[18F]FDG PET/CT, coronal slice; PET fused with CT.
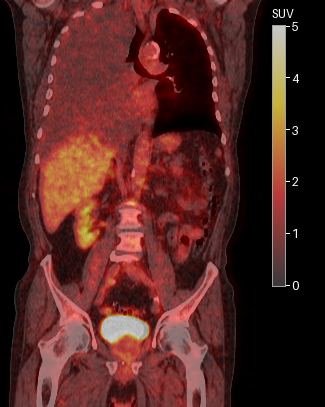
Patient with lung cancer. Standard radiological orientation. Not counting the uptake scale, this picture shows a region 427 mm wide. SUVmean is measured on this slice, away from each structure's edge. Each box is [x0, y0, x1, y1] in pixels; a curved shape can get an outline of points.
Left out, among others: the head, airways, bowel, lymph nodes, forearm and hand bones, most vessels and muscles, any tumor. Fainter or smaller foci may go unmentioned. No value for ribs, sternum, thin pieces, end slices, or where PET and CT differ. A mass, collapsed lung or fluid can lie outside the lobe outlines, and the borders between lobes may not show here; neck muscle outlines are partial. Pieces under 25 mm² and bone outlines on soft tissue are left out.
The plane lies in the middle of the trunk.
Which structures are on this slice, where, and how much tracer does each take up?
Left adrenal gland at [152, 156, 165, 172]. The right adrenal gland is at [108, 161, 111, 172]. Urinary bladder, [98, 317, 143, 338], peak above SUV 5, the top of the scale. The right kidney is at [72, 199, 97, 248], SUVmean 2.6, similar to the liver. Liver, [38, 135, 110, 233], SUVmean 2.4. Left lower lobe, [153, 71, 220, 136], SUVmean 0.3, well below the liver. The left upper lobe is at [153, 9, 210, 78] and [158, 79, 171, 87], SUVmean 0.5, well below the liver. Pancreas, [166, 156, 182, 173], SUVmean 1.2, below the liver. The spleen is at [215, 148, 220, 155]. Stomach [154, 133, 180, 151]: SUVmean 1.8, below the liver. The left thyroid lobe is at [143, 2, 147, 10]. The left atrium is at [126, 88, 151, 113], SUVmean 1.7, below the liver. Aorta [131, 131, 148, 187] and [143, 45, 156, 55]: SUVmean 1.8, below the liver. Left iliac artery at [139, 268, 153, 290] and [153, 294, 158, 303]. Right iliac artery at [101, 279, 113, 288]. Left iliac vein, [124, 263, 139, 280] and [151, 302, 158, 314], SUVmean 1.4, below the liver. The right iliac vein is at [105, 263, 118, 282] and [95, 289, 103, 305], SUVmean 1.4, below the liver. Portal and splenic vein: [163, 156, 169, 160]. Pulmonary artery [147, 64, 165, 74]: SUVmean 1.7, below the liver. Left gluteus medius [208, 279, 220, 331]: SUVmean 0.8. Right gluteus medius [26, 270, 44, 335]: SUVmean 0.7. Left gluteus minimus, [194, 294, 207, 335], SUVmean 0.8. Right gluteus minimus, [40, 287, 56, 333], SUVmean 0.9. Left iliopsoas outline 145,214 148,218 152,239 156,247 165,253 170,264 175,291 190,289 204,272 199,288 171,308 163,307 154,288 149,267 148,227 145,224: SUVmean 1.0. Right iliopsoas, outline 108,221 111,229 111,243 107,260 103,266 99,282 86,307 81,308 57,288 54,279 61,285 72,283 78,287 82,286 82,274 84,273 87,255 93,244 100,237, SUVmean 1.1. Left ilium and acetabulum, outline 208,263 212,263 215,266 217,273 198,300 195,308 191,311 187,319 188,325 185,327 171,325 164,329 162,333 156,336 153,348 151,343 156,324 161,315 169,309 179,306 181,302 184,302 200,288 206,275, SUVmean 1.3. The left inferior pubic (ischiopubic) ramus is at [131, 360, 141, 374]. Right ilium and acetabulum, outline 46,255 50,255 50,277 56,288 78,308 85,311 91,324 96,348 93,348 90,339 88,340 86,334 82,333 80,329 77,327 62,327 59,323 60,311 49,288 43,266 40,263, SUVmean 1.3. Right inferior pubic (ischiopubic) ramus: [106, 362, 116, 374]. Left femur [158, 323, 206, 406]: SUVmean 0.7. Right femur [36, 323, 88, 406]: SUVmean 0.7. The left humerus is at [213, 0, 225, 3]. Right humerus, [33, 0, 53, 8], SUVmean 0.9. The vertebrae (parts of four levels) are at [126, 201, 133, 203] and [117, 208, 139, 228] and [117, 233, 142, 250] and [110, 251, 136, 260], SUVmean 1.6. The right ribs are at [92, 2, 101, 7] and [73, 11, 83, 18] and [61, 26, 66, 33] and [54, 41, 58, 46] and [51, 56, 55, 65] and [48, 75, 52, 82] and [46, 90, 50, 98] and [43, 105, 48, 115] and [37, 129, 40, 138] and [35, 154, 38, 162]. Left ribs at [169, 9, 177, 14] and [186, 19, 196, 25] and [201, 32, 206, 38] and [207, 47, 212, 55] and [210, 62, 214, 70] and [213, 77, 216, 85] and [211, 92, 216, 100] and [215, 111, 220, 121] and [221, 135, 224, 143] and [225, 167, 228, 173].
Increased uptake in or close to the right kidney lies at [87, 234, 89, 237]; peak SUV 4.1 in this picture.